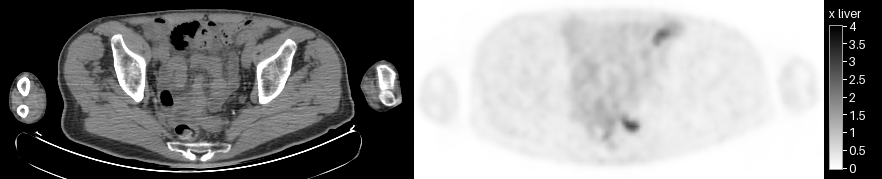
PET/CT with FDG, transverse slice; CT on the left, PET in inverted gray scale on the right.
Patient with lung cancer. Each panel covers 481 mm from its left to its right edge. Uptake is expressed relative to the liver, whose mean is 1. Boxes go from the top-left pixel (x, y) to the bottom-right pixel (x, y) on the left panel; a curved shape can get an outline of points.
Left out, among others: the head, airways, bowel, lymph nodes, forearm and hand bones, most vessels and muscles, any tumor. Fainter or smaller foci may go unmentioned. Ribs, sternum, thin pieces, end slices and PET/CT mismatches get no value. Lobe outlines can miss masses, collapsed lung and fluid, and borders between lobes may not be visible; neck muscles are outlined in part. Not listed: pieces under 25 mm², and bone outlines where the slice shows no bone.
Pelvic level.
Left external iliac artery at (246, 40) to (255, 48). Right external iliac artery: (153, 43) to (158, 54). Left iliac vein: (241, 48) to (250, 67). The right iliac vein is at (156, 48) to (166, 61). Left gluteus maximus, outline (335, 97) (332, 109) (314, 122) (270, 138) (247, 150) (235, 149) (242, 135) (262, 120), about 0.3 x liver. Right gluteus maximus, (80, 102) to (166, 152), about 0.3 x liver. The left gluteus medius is at (275, 46) to (337, 110), about 0.3 x liver. Right gluteus medius, (66, 43) to (111, 102) and (114, 103) to (131, 115), about 0.4 x liver. Left gluteus minimus, outline (306, 45) (314, 48) (309, 69) (287, 95) (280, 97), about 0.3 x liver. The right gluteus minimus is at outline (93, 39) (99, 41) (102, 58) (123, 94) (109, 87) (92, 69) (87, 53), about 0.4 x liver. The left iliopsoas muscle is at (253, 28) to (303, 61), about 0.3 x liver. Right iliopsoas muscle, (104, 24) to (148, 59), about 0.4 x liver. Left iliac bone, (257, 40) to (295, 103), about 0.3 x liver. Right iliac bone (111, 35) to (144, 101): about 0.4 x liver. The sacrum is at (168, 142) to (230, 160), about 0.4 x liver.
There is also increased uptake at (210, 121) to (223, 129) and (244, 32) to (252, 37) (brightest of these: up to 2.9 x liver), outside the named organs.